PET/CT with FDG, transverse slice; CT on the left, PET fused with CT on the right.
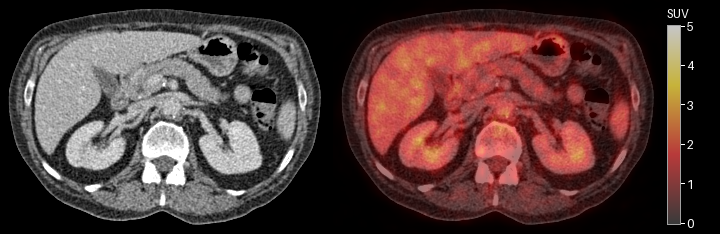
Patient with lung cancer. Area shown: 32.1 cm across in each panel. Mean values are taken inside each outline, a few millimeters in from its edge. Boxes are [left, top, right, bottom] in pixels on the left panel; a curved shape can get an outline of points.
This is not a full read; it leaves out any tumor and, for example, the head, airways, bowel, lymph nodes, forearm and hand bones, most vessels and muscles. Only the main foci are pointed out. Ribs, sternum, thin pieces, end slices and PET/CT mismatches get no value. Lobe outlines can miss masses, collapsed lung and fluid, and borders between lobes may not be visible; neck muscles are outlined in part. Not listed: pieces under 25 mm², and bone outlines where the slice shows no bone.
Abdominal level.
[{"structure": "gallbladder", "location": "[94, 67, 117, 93]", "uptake": "SUVmean 1.3"}, {"structure": "left kidney", "location": "[199, 120, 261, 173]", "uptake": "SUVmean 1.9"}, {"structure": "right kidney", "location": "[65, 121, 124, 170]", "uptake": "SUVmean 1.9"}, {"structure": "liver", "location": "outline 125,30 178,32 195,35 201,42 152,62 139,62 123,73 111,74 94,66 93,73 100,84 97,105 70,126 52,153 47,153 37,139 34,123 34,98 45,67 59,50 79,38 102,32 121,34", "uptake": "SUVmean 2.0"}, {"structure": "pancreas", "location": "[133, 58, 218, 102]", "uptake": "SUVmean 1.4"}, {"structure": "spleen", "location": "[278, 101, 295, 139]", "uptake": "SUVmean 1.8"}, {"structure": "stomach", "location": "[188, 35, 237, 76]", "uptake": "SUVmean 1.0"}, {"structure": "aorta", "location": "[162, 97, 181, 116]", "uptake": "SUVmean 1.9"}, {"structure": "inferior vena cava", "location": "[128, 100, 147, 114]"}, {"structure": "portal and splenic vein", "location": "[148, 75, 161, 83]"}, {"structure": "left deep back muscles", "location": "[171, 178, 227, 211]", "uptake": "SUVmean 0.8"}, {"structure": "right deep back muscles", "location": "[99, 180, 157, 208]", "uptake": "SUVmean 0.7"}, {"structure": "right psoas", "location": "[133, 147, 138, 162]"}, {"structure": "vertebrae (parts of two levels)", "location": "[142, 122, 187, 184] and [148, 172, 159, 182] and [168, 172, 178, 184] and [160, 195, 164, 204]", "uptake": "SUVmean 1.7"}, {"structure": "right ribs", "location": "[25, 80, 32, 102] and [44, 161, 58, 177] and [85, 184, 100, 191]"}, {"structure": "left ribs", "location": "[299, 84, 306, 108] and [279, 149, 294, 170] and [228, 191, 244, 194]"}]